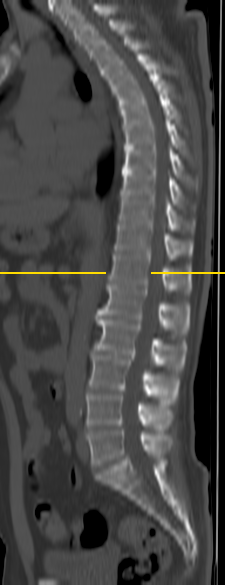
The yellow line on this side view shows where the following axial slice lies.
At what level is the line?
The line runs through the body of T12.
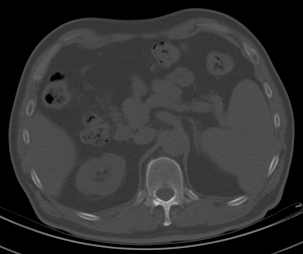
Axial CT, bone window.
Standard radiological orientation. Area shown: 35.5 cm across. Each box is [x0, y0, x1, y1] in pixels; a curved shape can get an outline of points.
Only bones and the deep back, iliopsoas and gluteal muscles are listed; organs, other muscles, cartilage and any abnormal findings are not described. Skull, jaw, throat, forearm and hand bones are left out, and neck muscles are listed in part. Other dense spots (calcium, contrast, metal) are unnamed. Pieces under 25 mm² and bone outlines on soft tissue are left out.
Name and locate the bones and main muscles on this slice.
The T12 vertebra is at [145, 157, 189, 225]. The left 7th rib is at [247, 49, 258, 62]. Left 8th rib: [264, 83, 271, 97]. Left 9th rib: [274, 114, 279, 127]. Left 10th rib: [268, 156, 278, 175]. The left 11th rib is at [228, 196, 247, 205]. Left 12th rib: [188, 191, 198, 199]. Right 8th rib: [27, 100, 33, 115]. Right 9th rib at [23, 130, 28, 143]. Right 10th rib: [31, 170, 41, 188]. Right 11th rib: [76, 212, 98, 220]. The right 12th rib is at [135, 193, 142, 203]. Left deep back muscles at [172, 203, 229, 226]. Right deep back muscles at [106, 207, 161, 229].